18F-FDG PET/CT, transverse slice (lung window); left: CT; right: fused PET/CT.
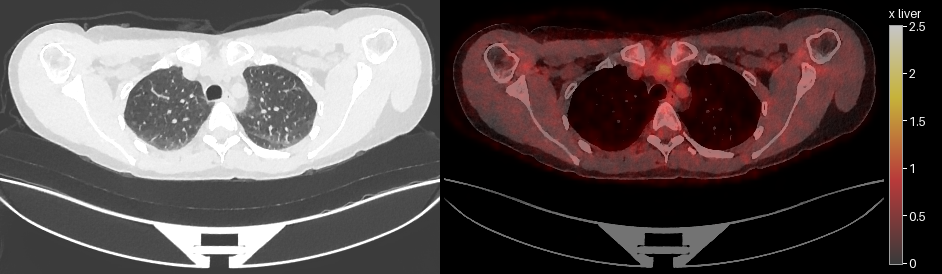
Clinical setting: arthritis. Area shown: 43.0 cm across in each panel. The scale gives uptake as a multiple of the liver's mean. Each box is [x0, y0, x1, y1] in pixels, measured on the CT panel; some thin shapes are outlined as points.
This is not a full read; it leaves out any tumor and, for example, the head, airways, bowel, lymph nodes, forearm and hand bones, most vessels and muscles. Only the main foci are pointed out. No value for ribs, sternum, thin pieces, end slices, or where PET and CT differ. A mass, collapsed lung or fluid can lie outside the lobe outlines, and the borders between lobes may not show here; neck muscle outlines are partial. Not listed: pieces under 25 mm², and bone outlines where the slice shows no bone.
The slice passes through the chest.
[{"structure": "left lower lobe", "location": "[250, 138, 286, 149]"}, {"structure": "left upper lobe", "location": "[238, 64, 316, 147]", "uptake": "mean uptake 0.2 times the liver's"}, {"structure": "right upper lobe", "location": "[123, 66, 212, 150]", "uptake": "mean uptake 0.2 times the liver's"}, {"structure": "left deep back muscles", "location": "[226, 148, 253, 166]", "uptake": "mean uptake 0.4 times the liver's"}, {"structure": "right deep back muscles", "location": "[187, 147, 217, 166]", "uptake": "mean uptake 0.4 times the liver's"}, {"structure": "left clavicle", "location": "[225, 43, 254, 65]", "uptake": "mean uptake 0.7 times the liver's"}, {"structure": "right clavicle", "location": "[176, 44, 201, 65]", "uptake": "mean uptake 0.7 times the liver's"}, {"structure": "left humerus", "location": "[362, 27, 396, 63]", "uptake": "mean uptake 0.2 times the liver's"}, {"structure": "right humerus", "location": "[40, 43, 74, 81]", "uptake": "mean uptake 0.3 times the liver's"}, {"structure": "left scapula", "location": "outline 359,64 370,69 369,86 356,99 341,131 317,155 310,157 310,152 321,147 341,128 353,98 354,82 359,77"}, {"structure": "right scapula", "location": "outline 73,76 78,76 82,82 86,109 95,126 120,145 134,159 134,163 130,163 115,146 101,137 83,107 64,94 63,86", "uptake": "mean uptake 0.4 times the liver's"}, {"structure": "vertebrae (parts of two levels)", "location": "[209, 102, 236, 129] and [204, 134, 216, 141] and [227, 136, 237, 141] and [203, 137, 239, 161] and [243, 147, 251, 153]", "uptake": "mean uptake 0.7 times the liver's"}, {"structure": "right ribs", "location": "[152, 57, 168, 69] and [121, 82, 133, 98] and [118, 116, 123, 129] and [134, 141, 145, 152]"}, {"structure": "left ribs", "location": "[260, 54, 276, 64] and [298, 70, 311, 84] and [318, 102, 322, 115] and [311, 127, 319, 138] and [240, 134, 290, 157]"}]